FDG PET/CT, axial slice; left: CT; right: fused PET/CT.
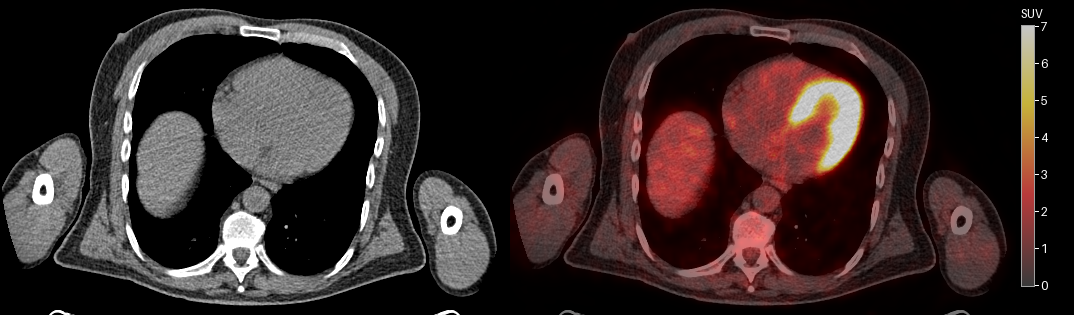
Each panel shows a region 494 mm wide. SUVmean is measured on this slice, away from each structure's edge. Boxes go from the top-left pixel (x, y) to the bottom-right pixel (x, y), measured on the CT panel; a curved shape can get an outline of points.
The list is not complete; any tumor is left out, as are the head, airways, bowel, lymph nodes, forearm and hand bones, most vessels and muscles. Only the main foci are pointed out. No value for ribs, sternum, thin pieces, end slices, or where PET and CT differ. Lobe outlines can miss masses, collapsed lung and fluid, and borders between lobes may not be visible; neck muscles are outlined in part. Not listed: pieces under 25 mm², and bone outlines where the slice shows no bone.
Level of the lung bases and upper abdomen.
Liver (137, 113) to (202, 214): SUVmean 2.1. The left lower lobe is at (264, 170) to (365, 274), SUVmean 0.5, well below the liver. Right lower lobe, (129, 137) to (251, 268), SUVmean 0.5, well below the liver. Right middle lobe (132, 35) to (274, 140): SUVmean 0.2, well below the liver. The left upper lobe is at outline (284, 44) (308, 44) (333, 50) (345, 56) (364, 76) (377, 104) (376, 139) (365, 171) (345, 169) (324, 174) (323, 170) (348, 142) (355, 120) (354, 98) (348, 87) (333, 75) (289, 57) (283, 51), SUVmean 0.4, well below the liver. Right upper lobe: (272, 41) to (279, 51). The myocardium is at outline (321, 78) (344, 84) (353, 103) (353, 116) (347, 139) (333, 159) (316, 171) (301, 172) (300, 167) (319, 158) (337, 134) (343, 114) (340, 95) (330, 86) (321, 86) (311, 93) (296, 116) (273, 126) (272, 121) (295, 93), above SUV 7, the top of the scale. Left atrium, (257, 144) to (299, 176), SUVmean 1.4, below the liver. The right atrium is at (211, 92) to (263, 163), SUVmean 1.5, below the liver. Left ventricle, (271, 87) to (342, 166), SUVmean 4.0, above the liver. Right ventricle, (235, 56) to (320, 123), SUVmean 1.9, similar to the liver. Aorta, (243, 186) to (270, 211), SUVmean 1.4, below the liver. Inferior vena cava at (243, 158) to (254, 166). The left deep back muscles are at (246, 270) to (296, 291), SUVmean 0.8. Right deep back muscles (194, 270) to (234, 288): SUVmean 1.0. Left humerus (441, 206) to (461, 234): SUVmean 0.5. The right humerus is at (33, 173) to (53, 205), SUVmean 0.8. Sternum: (239, 25) to (279, 39). The vertebrae (parts of two levels) are at (223, 212) to (261, 263) and (226, 263) to (257, 280), SUVmean 1.9. Right ribs: (129, 66) to (142, 99) and (124, 113) to (131, 132) and (121, 141) to (130, 160) and (123, 175) to (128, 202) and (127, 226) to (143, 260) and outline (219, 246) (223, 248) (223, 254) (208, 271) (187, 276) (169, 273) (169, 270) (187, 269) (202, 263). The left ribs are at (338, 44) to (356, 63) and (378, 100) to (384, 125) and (374, 138) to (382, 157) and (366, 166) to (373, 188) and (360, 201) to (368, 231) and (257, 246) to (281, 274) and (324, 249) to (351, 277).